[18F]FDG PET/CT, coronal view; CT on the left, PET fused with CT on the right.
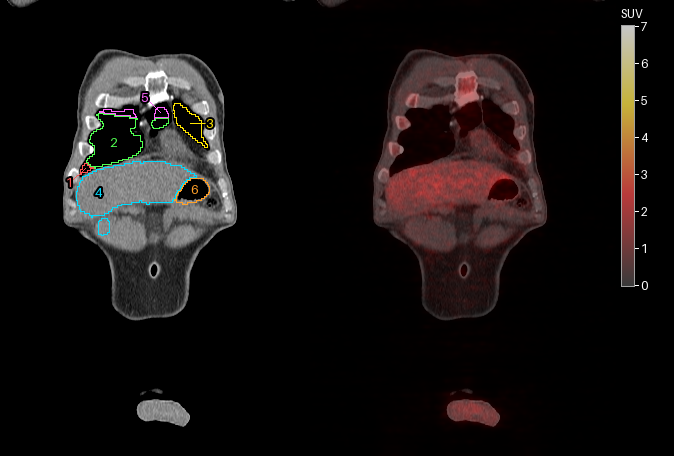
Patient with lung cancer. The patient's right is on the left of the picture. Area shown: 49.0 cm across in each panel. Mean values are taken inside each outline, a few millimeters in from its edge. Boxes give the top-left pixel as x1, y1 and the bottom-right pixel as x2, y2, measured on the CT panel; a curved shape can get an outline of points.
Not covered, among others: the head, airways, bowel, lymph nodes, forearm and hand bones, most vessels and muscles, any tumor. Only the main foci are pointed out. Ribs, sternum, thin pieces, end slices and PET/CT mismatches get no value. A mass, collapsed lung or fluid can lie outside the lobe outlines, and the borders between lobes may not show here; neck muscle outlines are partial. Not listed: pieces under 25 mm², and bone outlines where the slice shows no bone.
The plane lies in the front part of the trunk.
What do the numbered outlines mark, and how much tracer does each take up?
1: right lower lobe
2: right middle lobe, SUVmean about 0.3
3: left upper lobe
4: liver, SUVmean about 1.5
5: right upper lobe
6: stomach, SUVmean about 0.8
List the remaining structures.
Sternum: x1=144 y1=69 x2=167 y2=104
Right ribs: x1=96 y1=96 x2=107 y2=108 and x1=86 y1=116 x2=99 y2=128 and x1=80 y1=143 x2=92 y2=155 and x1=68 y1=169 x2=74 y2=177
Left ribs: x1=204 y1=103 x2=207 y2=113 and x1=210 y1=128 x2=215 y2=138